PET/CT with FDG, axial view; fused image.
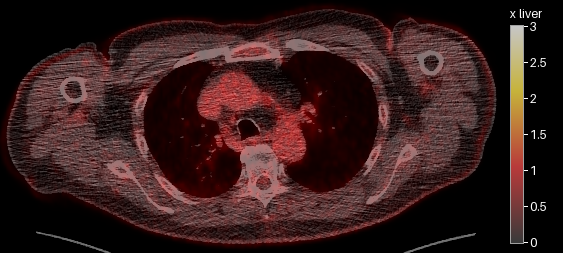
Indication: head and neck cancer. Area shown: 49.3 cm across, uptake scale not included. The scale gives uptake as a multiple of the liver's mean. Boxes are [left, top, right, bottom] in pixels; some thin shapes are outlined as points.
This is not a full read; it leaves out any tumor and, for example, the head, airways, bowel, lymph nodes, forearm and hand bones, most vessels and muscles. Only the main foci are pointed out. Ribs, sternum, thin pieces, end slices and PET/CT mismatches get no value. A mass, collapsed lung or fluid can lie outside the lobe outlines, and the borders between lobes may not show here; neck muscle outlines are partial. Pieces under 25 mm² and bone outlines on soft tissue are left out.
Thoracic level.
| Structure | Location | Uptake |
|---|---|---|
| left lower lobe | [285, 156, 355, 191] | mean uptake 0.2 times the liver's |
| left upper lobe | [282, 53, 375, 170] | mean uptake 0.2 times the liver's |
| right upper lobe | [144, 65, 238, 196] | mean uptake 0.2 times the liver's |
| aorta | [219, 77, 264, 110] and [272, 119, 304, 161] | mean uptake 0.9 times the liver's |
| left deep back muscles | [271, 195, 305, 217] | mean uptake 0.4 times the liver's |
| right deep back muscles | [226, 198, 261, 219] | mean uptake 0.3 times the liver's |
| left humerus | [417, 51, 443, 75] | mean uptake 0.2 times the liver's |
| right humerus | [59, 76, 86, 102] | mean uptake 0.2 times the liver's |
| left scapula | outline 406,144 410,144 415,149 415,155 397,166 385,191 374,201 368,203 367,200 378,194 387,184 398,156 | - |
| right scapula | outline 117,160 129,169 155,203 168,207 172,211 159,209 132,179 113,173 108,164 | mean uptake 0.4 times the liver's |
| sternum | [224, 42, 281, 62] | - |
| vertebrae (parts of two levels) | [251, 146, 268, 151] and [236, 157, 286, 205] | mean uptake 0.5 times the liver's |
| right ribs | [175, 51, 205, 67] and [136, 92, 146, 110] and [136, 132, 146, 155] and [241, 169, 245, 179] and [155, 173, 194, 203] | - |
| left ribs | [305, 43, 326, 50] and [358, 62, 373, 77] and [379, 104, 386, 124] and [366, 145, 380, 170] and [279, 165, 284, 176] | - |